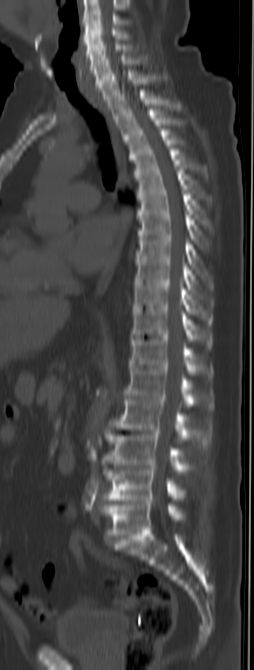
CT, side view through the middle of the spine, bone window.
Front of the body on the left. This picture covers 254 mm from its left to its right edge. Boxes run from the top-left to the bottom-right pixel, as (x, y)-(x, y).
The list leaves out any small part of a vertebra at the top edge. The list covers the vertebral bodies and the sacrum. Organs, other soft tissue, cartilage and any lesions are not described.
The vertebral bodies shown are:
- C2: (83, 0)-(100, 19) (cut by the top edge)
- C3: (85, 20)-(101, 34)
- C4: (87, 35)-(102, 49)
- C5: (90, 50)-(106, 64)
- C6: (96, 64)-(111, 79)
- C7: (101, 80)-(118, 96)
- T1: (109, 95)-(129, 115)
- T2: (118, 115)-(138, 135)
- T3: (129, 135)-(148, 154)
- T4: (135, 150)-(156, 174)
- T5: (139, 175)-(163, 194)
- T6: (140, 195)-(168, 214)
- T7: (142, 215)-(170, 239)
- T8: (140, 240)-(170, 259)
- T9: (136, 260)-(170, 284)
- T10: (135, 285)-(168, 309)
- T11: (133, 310)-(166, 334)
- T12: (132, 335)-(166, 364)
- L1: (130, 365)-(165, 394)
- L2: (122, 400)-(162, 429)
- L3: (116, 435)-(156, 464)
- L4: (114, 470)-(152, 499)
- L5: (112, 505)-(149, 529)
- Sacrum and coccyx: (115, 525)-(212, 654)